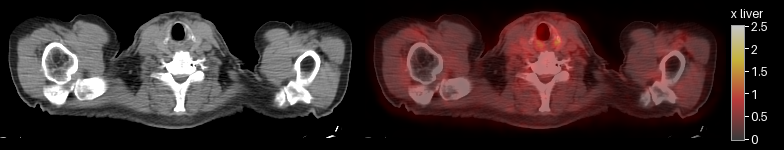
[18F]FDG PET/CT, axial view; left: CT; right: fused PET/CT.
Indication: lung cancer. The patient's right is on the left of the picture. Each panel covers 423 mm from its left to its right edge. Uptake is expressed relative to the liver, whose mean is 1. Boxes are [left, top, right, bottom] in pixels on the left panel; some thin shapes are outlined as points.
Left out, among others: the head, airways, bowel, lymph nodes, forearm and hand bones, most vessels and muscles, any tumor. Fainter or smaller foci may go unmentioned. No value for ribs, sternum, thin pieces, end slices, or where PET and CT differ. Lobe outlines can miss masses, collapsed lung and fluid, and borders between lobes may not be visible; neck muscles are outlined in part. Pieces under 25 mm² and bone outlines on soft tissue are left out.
The slice passes through the lower neck.
| Structure | Location | Uptake |
|---|---|---|
| left lobe of the thyroid | [194, 39, 200, 48] | - |
| right lobe of the thyroid | [158, 42, 166, 51] | - |
| left paraspinal muscles (part) | [186, 86, 206, 109] | about 0.4 x liver |
| right paraspinal muscles (part) | [149, 86, 172, 110] | about 0.5 x liver |
| left clavicle | [276, 90, 285, 104] | - |
| right clavicle | [75, 77, 105, 98] | about 0.3 x liver |
| left humerus | [294, 51, 319, 87] | about 0.3 x liver |
| right humerus | [42, 43, 77, 85] | about 0.2 x liver |
| left scapula | [284, 81, 310, 103] | - |
| right scapula | [45, 80, 76, 104] | - |
| cervical vertebrae (parts of two levels) | [161, 56, 205, 73] and outline 167,68 171,71 169,73 172,79 180,85 197,72 203,74 187,86 182,111 175,110 177,100 173,89 151,76 153,73 169,73 and [194, 78, 202, 80] | about 0.6 x liver |